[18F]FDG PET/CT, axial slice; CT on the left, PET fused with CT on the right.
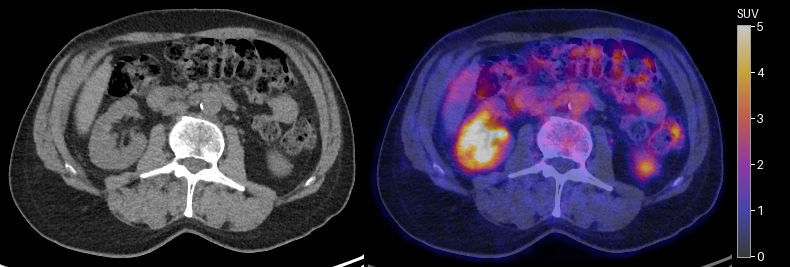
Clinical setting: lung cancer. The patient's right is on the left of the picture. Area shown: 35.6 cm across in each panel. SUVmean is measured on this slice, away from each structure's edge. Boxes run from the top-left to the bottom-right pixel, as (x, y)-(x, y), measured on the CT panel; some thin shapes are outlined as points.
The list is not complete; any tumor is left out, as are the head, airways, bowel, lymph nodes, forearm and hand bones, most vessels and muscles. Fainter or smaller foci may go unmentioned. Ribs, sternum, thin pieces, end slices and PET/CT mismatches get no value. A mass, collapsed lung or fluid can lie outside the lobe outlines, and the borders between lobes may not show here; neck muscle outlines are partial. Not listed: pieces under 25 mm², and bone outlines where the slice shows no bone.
The slice passes through the abdomen.
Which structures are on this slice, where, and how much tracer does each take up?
Outlined structures:
- Left kidney: (267, 149)-(292, 176)
- Right kidney: (88, 99)-(146, 168); SUVmean 4.2
- Liver: (74, 57)-(110, 133)
- Pancreas: (168, 86)-(186, 95)
- Aorta: (201, 97)-(221, 115); SUVmean 2.5
- Inferior vena cava: (162, 102)-(186, 113)
- Left deep back muscles: (196, 187)-(266, 228); SUVmean 0.7
- Right deep back muscles: (111, 180)-(184, 225); SUVmean 0.7
- Left psoas: (221, 128)-(244, 177); SUVmean 0.6
- Right psoas: (140, 127)-(164, 166); SUVmean 0.7
- Vertebra: outline (183, 117) (207, 121) (219, 130) (223, 149) (215, 168) (243, 188) (198, 179) (192, 189) (190, 216) (185, 214) (188, 192) (185, 176) (177, 176) (174, 170) (141, 176) (173, 163) (192, 175) (213, 167) (211, 162) (202, 158) (177, 157) (173, 151) (169, 136); SUVmean 1.7
- Right rib: (66, 165)-(73, 172)
- Left rib: (306, 179)-(313, 184)
On PET there is increased uptake at (92, 114)-(139, 164), in or next to the right kidney (peak above SUV 5, the top of the scale).